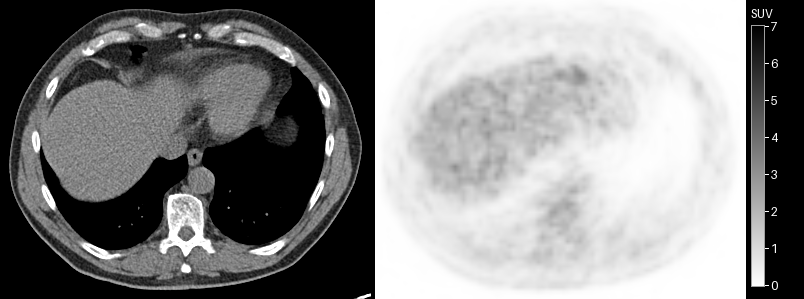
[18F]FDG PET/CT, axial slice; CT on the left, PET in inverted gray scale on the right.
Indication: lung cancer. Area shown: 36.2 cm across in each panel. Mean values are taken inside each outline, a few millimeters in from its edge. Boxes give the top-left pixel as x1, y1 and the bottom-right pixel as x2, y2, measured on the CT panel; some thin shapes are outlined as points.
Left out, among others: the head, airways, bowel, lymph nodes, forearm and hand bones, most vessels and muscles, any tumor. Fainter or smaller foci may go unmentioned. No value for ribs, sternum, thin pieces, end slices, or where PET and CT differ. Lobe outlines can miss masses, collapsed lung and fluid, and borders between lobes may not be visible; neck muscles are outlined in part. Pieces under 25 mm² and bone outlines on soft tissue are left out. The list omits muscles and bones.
Lower chest and upper abdomen.
Anatomy and uptake:
- Liver: x1=43 y1=79 x2=183 y2=199; SUVmean 1.9
- Left lower lobe: x1=203 y1=112 x2=324 y2=244; SUVmean 0.3, well below the liver
- Right lower lobe: x1=43 y1=155 x2=187 y2=250; SUVmean 0.6, well below the liver
- Right middle lobe: x1=132 y1=46 x2=143 y2=56
- Left upper lobe: x1=278 y1=69 x2=319 y2=113; SUVmean 0.1, well below the liver
- Myocardium: x1=208 y1=69 x2=271 y2=139; SUVmean 1.1, below the liver
- Right ventricle: x1=184 y1=62 x2=254 y2=108; SUVmean 1.4, below the liver
- Aorta: x1=188 y1=166 x2=214 y2=193; SUVmean 1.2, below the liver
- Inferior vena cava: x1=155 y1=134 x2=187 y2=159; SUVmean 1.3, below the liver